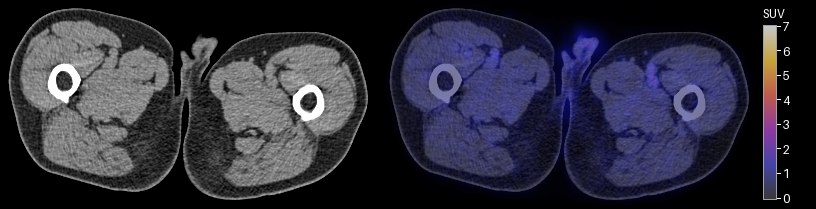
PET/CT with FDG, transverse slice; CT on the left, PET fused with CT on the right.
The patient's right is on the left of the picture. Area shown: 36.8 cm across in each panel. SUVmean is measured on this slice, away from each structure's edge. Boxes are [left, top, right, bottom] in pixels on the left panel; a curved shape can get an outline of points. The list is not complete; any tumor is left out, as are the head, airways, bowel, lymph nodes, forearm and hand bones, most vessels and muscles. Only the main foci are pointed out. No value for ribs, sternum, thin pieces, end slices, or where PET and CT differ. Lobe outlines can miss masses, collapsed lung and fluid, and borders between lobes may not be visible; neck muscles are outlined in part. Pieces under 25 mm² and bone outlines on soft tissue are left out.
Level of the upper thighs, below the pelvic bones.
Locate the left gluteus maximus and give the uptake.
At [234, 131, 312, 182]; SUVmean about 0.7.
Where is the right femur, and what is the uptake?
At [48, 63, 79, 101]; SUVmean about 0.6.
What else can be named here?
Right gluteus maximus: [46, 114, 128, 173]; SUVmean about 0.6
Left femur: [293, 84, 324, 121]; SUVmean about 0.7